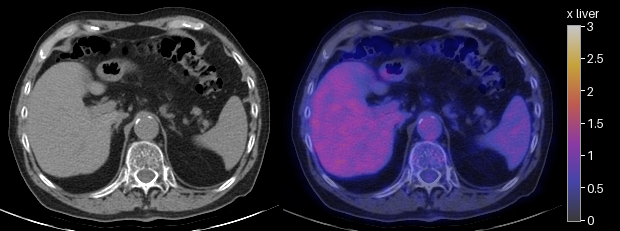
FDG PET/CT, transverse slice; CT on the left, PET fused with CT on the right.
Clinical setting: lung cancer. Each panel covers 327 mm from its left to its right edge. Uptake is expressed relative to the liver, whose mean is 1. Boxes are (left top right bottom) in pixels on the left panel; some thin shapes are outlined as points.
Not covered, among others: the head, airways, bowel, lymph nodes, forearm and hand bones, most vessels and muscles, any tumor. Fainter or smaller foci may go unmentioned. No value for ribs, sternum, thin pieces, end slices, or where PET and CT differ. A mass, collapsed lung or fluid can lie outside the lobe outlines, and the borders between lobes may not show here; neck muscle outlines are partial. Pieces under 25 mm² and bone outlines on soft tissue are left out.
The slice passes through the abdomen.
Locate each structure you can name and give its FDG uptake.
Left adrenal gland at (171 120 179 133). Right adrenal gland at (111 121 120 134). The gallbladder is at (84 75 89 83). The liver is at (27 62 117 176), mean uptake on this slice 1.1 times the whole liver's mean. Spleen (195 95 247 170): mean uptake 0.8 times the liver's. Stomach (99 58 135 80): mean uptake 0.6 times the liver's. Aorta, (134 116 158 139), mean uptake 0.9 times the liver's. Inferior vena cava at (112 112 127 121). Portal and splenic vein: (91 100 115 112) and (201 120 208 128). The left deep back muscles are at (151 191 206 209), mean uptake 0.3 times the liver's. Right deep back muscles (81 192 140 211): mean uptake 0.3 times the liver's. Vertebra (124 141 168 193): mean uptake 0.7 times the liver's. Right ribs at (25 82 30 94) and (21 107 26 117) and (22 135 28 150) and (39 174 53 187) and (92 182 118 197). Left ribs at (233 53 242 64) and (247 77 253 88) and (252 104 257 116) and (248 136 254 151) and (168 176 176 186) and (216 177 235 191).